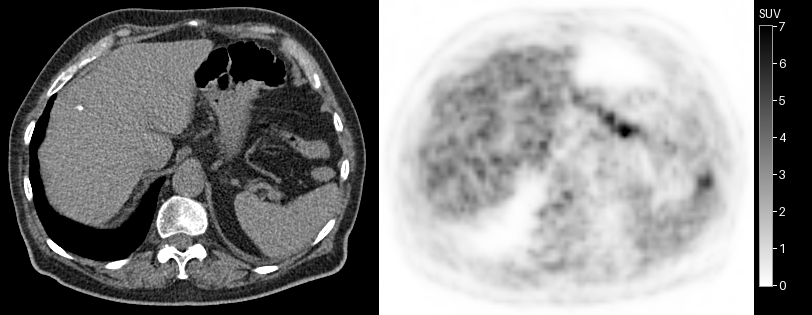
FDG PET/CT, axial slice; CT on the left, PET in inverted gray scale on the right.
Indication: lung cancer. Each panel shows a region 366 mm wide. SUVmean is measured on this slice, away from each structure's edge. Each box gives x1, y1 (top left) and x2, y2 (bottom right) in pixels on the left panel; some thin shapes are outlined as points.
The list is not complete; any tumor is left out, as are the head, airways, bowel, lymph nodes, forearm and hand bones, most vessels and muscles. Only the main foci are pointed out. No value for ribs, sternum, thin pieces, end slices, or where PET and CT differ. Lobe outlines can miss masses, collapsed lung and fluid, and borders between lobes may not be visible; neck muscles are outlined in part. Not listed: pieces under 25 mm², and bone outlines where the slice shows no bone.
Lower chest and upper abdomen.
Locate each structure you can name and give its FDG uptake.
The liver is at x1=38 y1=39 x2=213 y2=224, SUVmean about 2.8. Right lower lobe, outline 52,96 53,103 48,110 36,156 46,201 58,214 87,227 114,230 131,218 144,194 163,177 148,229 142,241 123,257 97,260 64,249 50,238 38,215 30,184 30,141, SUVmean about 0.5. The spleen is at x1=234 y1=182 x2=339 y2=257, SUVmean about 2.2. Stomach, x1=203 y1=60 x2=260 y2=158 and x1=224 y1=40 x2=257 y2=50, SUVmean about 1.8; in or next to it: peak over SUV 7, where the scale ends. The aorta is at x1=172 y1=167 x2=203 y2=196, SUVmean about 2.1. Inferior vena cava: x1=143 y1=154 x2=162 y2=167. Portal and splenic vein at x1=254 y1=182 x2=280 y2=200. Left deep back muscles x1=187 y1=258 x2=242 y2=286: SUVmean about 1.3. Right deep back muscles, x1=118 y1=259 x2=174 y2=284, SUVmean about 1.5. Vertebrae (parts of two levels), x1=157 y1=197 x2=206 y2=238 and outline 166,245 181,253 193,248 205,255 189,258 183,264 186,277 180,278 180,265 173,257 163,261 158,258 158,254 and x1=192 y1=245 x2=205 y2=253, SUVmean about 1.9. The right ribs are at x1=47 y1=72 x2=70 y2=95 and x1=24 y1=122 x2=34 y2=144 and x1=24 y1=177 x2=31 y2=200 and x1=47 y1=241 x2=73 y2=258 and x1=107 y1=259 x2=128 y2=267. Left ribs at x1=315 y1=74 x2=319 y2=87 and x1=334 y1=114 x2=342 y2=130 and x1=341 y1=161 x2=348 y2=180 and x1=312 y1=221 x2=333 y2=244 and x1=254 y1=267 x2=276 y2=272.
There is also increased uptake at x1=320 y1=177 x2=331 y2=186 (peak SUV 5.4 in this picture).